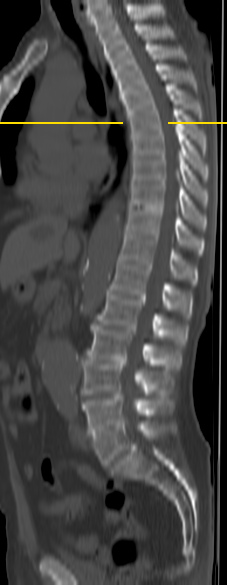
The yellow line on this side view shows where the following axial slice lies.
Level: T6.
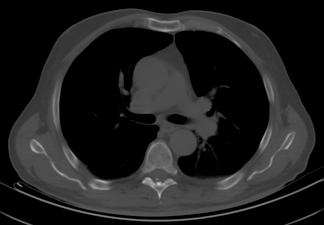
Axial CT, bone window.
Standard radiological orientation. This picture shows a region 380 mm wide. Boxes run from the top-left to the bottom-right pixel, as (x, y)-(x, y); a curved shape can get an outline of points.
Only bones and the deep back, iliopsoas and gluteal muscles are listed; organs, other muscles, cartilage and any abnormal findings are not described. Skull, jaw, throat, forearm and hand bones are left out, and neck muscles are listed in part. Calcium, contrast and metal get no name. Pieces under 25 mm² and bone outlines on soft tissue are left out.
T6 at (144, 142)-(172, 172) and outline (144, 179) (153, 183) (163, 183) (166, 180) (171, 179) (175, 183) (164, 188) (159, 196) (151, 186) (142, 182). Left rib 3: (218, 28)-(240, 47). The left rib 4 is at (264, 78)-(273, 102). Left rib 5 at (259, 128)-(271, 152). Left rib 6: (216, 173)-(242, 189). The left rib 7 is at (173, 168)-(176, 175). The right rib 4 is at (53, 86)-(59, 129). Right rib 5 at (64, 149)-(78, 169). The right rib 6 is at (90, 179)-(110, 189). The sternum is at (147, 18)-(181, 31). Left scapula: outline (291, 132) (294, 133) (294, 136) (289, 146) (277, 151) (273, 156) (271, 164) (267, 168) (247, 179) (253, 172) (261, 170) (269, 164) (272, 155). The right scapula is at outline (33, 139) (41, 144) (59, 171) (71, 178) (78, 179) (87, 188) (83, 188) (77, 181) (58, 173) (46, 155) (33, 151) (30, 147). The left paraspinal muscles are at (164, 187)-(192, 204). Right paraspinal muscles at (128, 186)-(155, 202).